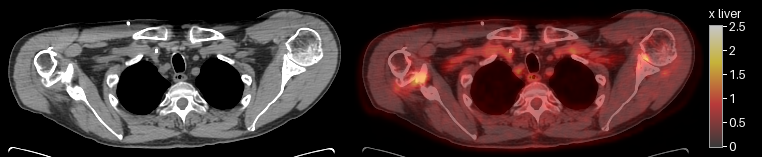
FDG PET/CT, axial view; CT on the left, PET fused with CT on the right.
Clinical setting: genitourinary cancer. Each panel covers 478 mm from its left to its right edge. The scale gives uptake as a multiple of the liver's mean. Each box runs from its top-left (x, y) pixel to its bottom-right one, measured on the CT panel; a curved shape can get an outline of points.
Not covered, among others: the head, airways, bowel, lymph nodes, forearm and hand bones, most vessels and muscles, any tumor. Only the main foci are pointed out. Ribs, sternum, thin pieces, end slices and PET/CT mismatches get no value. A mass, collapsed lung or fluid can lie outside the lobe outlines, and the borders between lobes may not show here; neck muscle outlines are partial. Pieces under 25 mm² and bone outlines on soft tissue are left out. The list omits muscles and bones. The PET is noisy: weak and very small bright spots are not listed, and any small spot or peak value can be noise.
Lower neck and top of the chest.
The upper lobe of the left lung is at (196, 59) to (242, 109), about 0.2 x liver. The upper lobe of the right lung is at (117, 61) to (168, 114), about 0.3 x liver. Left lobe of the thyroid: (178, 45) to (184, 48). Right lobe of the thyroid at (167, 45) to (177, 50).